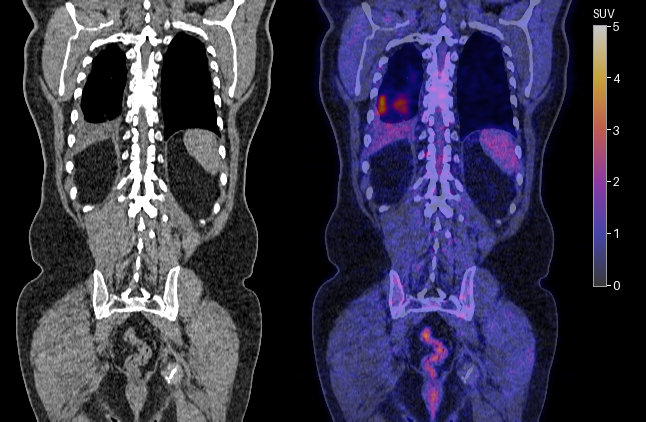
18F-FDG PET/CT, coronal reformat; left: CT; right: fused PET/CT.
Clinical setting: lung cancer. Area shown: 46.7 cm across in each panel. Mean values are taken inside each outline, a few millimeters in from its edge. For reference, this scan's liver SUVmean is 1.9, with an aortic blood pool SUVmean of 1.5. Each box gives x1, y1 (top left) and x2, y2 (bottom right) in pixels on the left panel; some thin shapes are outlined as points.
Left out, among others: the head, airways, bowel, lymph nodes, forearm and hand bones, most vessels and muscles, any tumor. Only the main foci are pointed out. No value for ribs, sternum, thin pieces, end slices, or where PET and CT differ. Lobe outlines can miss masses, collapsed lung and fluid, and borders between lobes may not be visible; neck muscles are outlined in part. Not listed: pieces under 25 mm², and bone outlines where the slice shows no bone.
The plane lies in the back part of the trunk.
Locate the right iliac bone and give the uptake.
At x1=93 y1=268 x2=107 y2=318; mean SUV 1.3.
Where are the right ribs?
At x1=106 y1=32 x2=126 y2=42 and x1=89 y1=39 x2=103 y2=50 and x1=126 y1=49 x2=134 y2=59 and x1=82 y1=58 x2=90 y2=67 and x1=130 y1=64 x2=134 y2=74 and x1=77 y1=73 x2=84 y2=82 and x1=130 y1=81 x2=132 y2=89 and x1=75 y1=88 x2=80 y2=98 and x1=127 y1=96 x2=130 y2=106 and x1=70 y1=111 x2=76 y2=123 and x1=126 y1=111 x2=131 y2=121 and x1=123 y1=131 x2=130 y2=140 and x1=68 y1=135 x2=74 y2=145 and x1=122 y1=152 x2=127 y2=158 and x1=66 y1=161 x2=72 y2=172 and x1=119 y1=178 x2=125 y2=187 and x1=70 y1=188 x2=74 y2=198 and x1=82 y1=206 x2=90 y2=211.
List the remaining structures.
Right paraspinal muscles: x1=87 y1=208 x2=135 y2=288 and x1=124 y1=4 x2=144 y2=33; mean SUV 0.8
Left ribs: outline 173,23 182,23 187,24 188,26 193,26 194,28 199,28 207,38 203,37 196,31 192,31 191,29 181,29 180,27 174,27 and x1=162 y1=36 x2=170 y2=44 and x1=208 y1=47 x2=215 y2=55 and x1=155 y1=51 x2=160 y2=61 and x1=211 y1=62 x2=216 y2=72 and x1=153 y1=66 x2=157 y2=76 and x1=213 y1=79 x2=219 y2=87 and x1=153 y1=83 x2=155 y2=89 and x1=214 y1=96 x2=220 y2=106 and x1=153 y1=98 x2=155 y2=106 and x1=153 y1=113 x2=157 y2=121 and x1=217 y1=118 x2=221 y2=128 and x1=155 y1=131 x2=160 y2=140 and x1=219 y1=146 x2=224 y2=157 and x1=158 y1=156 x2=161 y2=160 and x1=221 y1=174 x2=226 y2=185 and x1=158 y1=180 x2=165 y2=190 and x1=214 y1=203 x2=219 y2=213 and x1=201 y1=219 x2=204 y2=224
Vertebrae (parts of 17 levels): x1=144 y1=0 x2=149 y2=8 and x1=145 y1=13 x2=149 y2=22 and x1=164 y1=21 x2=168 y2=29 and x1=141 y1=26 x2=156 y2=37 and x1=128 y1=34 x2=144 y2=46 and x1=150 y1=38 x2=160 y2=44 and x1=134 y1=47 x2=140 y2=67 and x1=148 y1=53 x2=155 y2=68 and x1=133 y1=68 x2=153 y2=83 and x1=131 y1=86 x2=152 y2=100 and x1=131 y1=101 x2=152 y2=115 and x1=133 y1=116 x2=137 y2=125 and x1=147 y1=116 x2=152 y2=127 and x1=132 y1=129 x2=137 y2=142 and x1=148 y1=129 x2=152 y2=142 and x1=131 y1=144 x2=138 y2=164 and x1=148 y1=144 x2=154 y2=160 and x1=128 y1=163 x2=140 y2=188 and x1=145 y1=163 x2=156 y2=188 and outline 133,184 135,194 140,197 146,194 150,184 154,194 163,197 163,200 158,200 157,198 149,199 150,215 148,215 143,205 140,205 135,215 133,215 132,204 134,199 128,196 and x1=119 y1=195 x2=124 y2=200 and x1=128 y1=203 x2=132 y2=217 and x1=151 y1=206 x2=155 y2=217 and x1=162 y1=216 x2=166 y2=218 and x1=137 y1=218 x2=144 y2=230 and x1=151 y1=231 x2=153 y2=237 and x1=137 y1=238 x2=142 y2=252 and x1=136 y1=257 x2=139 y2=269 and x1=134 y1=272 x2=137 y2=280; mean SUV 1.4
Spleen: x1=183 y1=129 x2=220 y2=173; mean SUV 1.6, below the liver
Lower lobe of the left lung: x1=161 y1=34 x2=219 y2=138; mean SUV 0.5, well below the liver
Right scapula: outline 67,2 74,9 76,22 84,28 97,28 100,23 107,23 108,25 104,25 96,31 95,29 93,31 92,29 91,31 80,29 77,32 77,37 70,39 66,65 63,71 63,93 60,95 60,75 67,52 68,39 76,33 75,24 66,7
Liver: x1=75 y1=131 x2=107 y2=151
Left ischium: x1=164 y1=368 x2=176 y2=383
Left gluteus medius: x1=178 y1=268 x2=204 y2=308; mean SUV 0.7
Lower lobe of the right lung: x1=80 y1=71 x2=126 y2=125; mean SUV 0.9 outside the foci, below the liver
Left scapula: outline 233,0 242,1 235,9 231,21 231,31 235,45 235,83 231,97 228,90 233,83 234,73 233,47 230,44 230,34 222,25 218,27 216,23 211,25 210,23 209,25 208,23 203,23 205,19 206,21 224,19 233,5; mean SUV 0.7
Upper lobe of the right lung: x1=90 y1=43 x2=125 y2=80; mean SUV 0.6, well below the liver
Sacrum: x1=105 y1=289 x2=165 y2=316; mean SUV 1.1
Right gluteus medius: x1=87 y1=278 x2=90 y2=286
Left iliac bone: x1=164 y1=266 x2=179 y2=320; mean SUV 1.3
Right gluteus maximus: x1=35 y1=285 x2=98 y2=421; mean SUV 0.7
Left paraspinal muscles: x1=143 y1=214 x2=182 y2=282 and x1=150 y1=0 x2=168 y2=31; mean SUV 0.8
Left gluteus maximus: x1=187 y1=300 x2=236 y2=419; mean SUV 0.8
Focal uptake in the lower lobe of the right lung, at x1=81 y1=96 x2=89 y2=113: SUV up to 4.0 here. There is a focus of increased uptake in the lower lobe of the right lung (SUV up to 3.1 here), at x1=98 y1=99 x2=108 y2=108. There is a focus of increased uptake in the lower lobe of the right lung (SUV up to 2.7 here), at x1=106 y1=107 x2=108 y2=110.